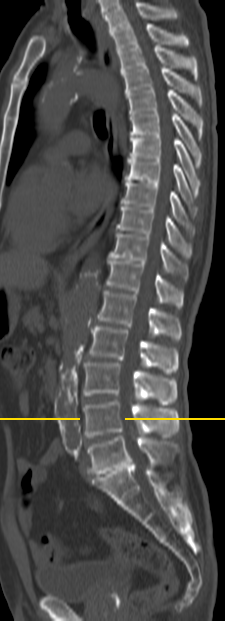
The yellow line on this side view shows where the following axial slice lies.
Level: L4.
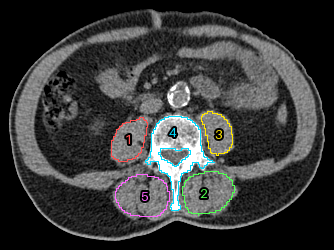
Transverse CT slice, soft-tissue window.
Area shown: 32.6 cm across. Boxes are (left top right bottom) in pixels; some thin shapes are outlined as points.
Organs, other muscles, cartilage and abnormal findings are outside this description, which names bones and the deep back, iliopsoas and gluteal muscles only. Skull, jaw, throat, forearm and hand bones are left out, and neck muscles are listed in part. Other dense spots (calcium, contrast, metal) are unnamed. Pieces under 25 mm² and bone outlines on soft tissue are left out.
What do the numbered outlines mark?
1: right psoas
2: left deep back muscles
3: left psoas
4: L4 vertebra
5: right deep back muscles